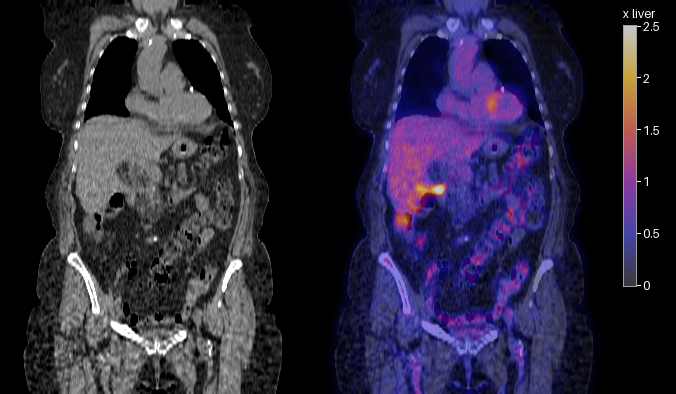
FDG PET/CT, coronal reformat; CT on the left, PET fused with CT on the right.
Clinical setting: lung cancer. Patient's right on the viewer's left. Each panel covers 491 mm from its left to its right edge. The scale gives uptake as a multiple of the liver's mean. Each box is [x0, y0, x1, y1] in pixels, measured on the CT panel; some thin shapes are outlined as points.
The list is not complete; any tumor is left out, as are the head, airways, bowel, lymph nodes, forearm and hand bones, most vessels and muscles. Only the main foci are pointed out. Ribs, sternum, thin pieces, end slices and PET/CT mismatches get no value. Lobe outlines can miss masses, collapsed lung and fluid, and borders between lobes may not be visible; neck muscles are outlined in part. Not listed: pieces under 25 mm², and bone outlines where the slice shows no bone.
The plane lies in the middle of the trunk.
Outlined structures:
- Urinary bladder: [140, 328, 179, 340]; peak uptake 0.8 times the liver's mean
- Liver: [75, 116, 179, 215]; here 1.0 times the whole liver's mean outside the focus
- Right middle lobe: [86, 88, 129, 118]; mean uptake 0.3 times the liver's
- Left upper lobe: outline 177,41 196,41 208,53 220,78 222,96 228,109 231,124 228,121 224,121 223,118 219,118 215,103 207,91 201,90 200,87 194,87 180,63 177,62 177,56 173,49 173,44 176,44; mean uptake 0.2 times the liver's
- Right upper lobe: [92, 38, 136, 93]; mean uptake 0.2 times the liver's
- Pancreas: [140, 175, 159, 215] and [177, 163, 186, 183]; mean uptake 0.5 times the liver's
- Stomach: [172, 138, 196, 158]; mean uptake 0.6 times the liver's
- Left thyroid lobe: [157, 0, 162, 8]
- Right thyroid lobe: [145, 0, 156, 12]
- Myocardium: [170, 91, 211, 127]; mean uptake 1.1 times the liver's
- Right atrium: [125, 88, 151, 118]; mean uptake 0.7 times the liver's
- Left ventricle: [180, 97, 206, 121]; mean uptake 0.9 times the liver's
- Right ventricle: [149, 81, 183, 127]; mean uptake 0.8 times the liver's
- Aorta: [137, 41, 165, 93]; mean uptake 0.8 times the liver's
- Left external iliac or femoral artery: [196, 306, 201, 315]
- Left femoral artery: [207, 341, 211, 346]
- Right external iliac artery: [115, 297, 120, 305]
- Right common iliac artery: [147, 238, 157, 243]
- Left external iliac or femoral vein: [193, 313, 200, 327]
- Left femoral vein: [198, 335, 203, 346]
- Right external iliac or femoral vein: [116, 306, 121, 318]
- Portal and splenic vein: [127, 156, 162, 180] and [169, 166, 172, 171]; mean uptake 0.8 times the liver's
- Pulmonary artery: [161, 63, 181, 83]; mean uptake 0.7 times the liver's
- Left gluteus medius: [236, 278, 245, 302]
- Right gluteus medius: [59, 275, 75, 324]; mean uptake 0.4 times the liver's
- Left gluteus minimus: [227, 278, 239, 305]; mean uptake 0.3 times the liver's
- Right gluteus minimus: [74, 269, 86, 315]; mean uptake 0.4 times the liver's
- Left iliopsoas: [203, 275, 224, 337]; mean uptake 0.3 times the liver's
- Right iliopsoas: [92, 275, 114, 318] and [86, 331, 102, 346]; mean uptake 0.4 times the liver's
- Left pubic bone: outline 180,331 185,331 185,337 183,337 182,340 177,340 176,343 169,346 163,355 162,352 158,352 158,344 160,344 161,341 168,341 169,338 173,338 174,335 179,335; mean uptake 0.5 times the liver's
- Left ilium: outline 233,260 239,260 240,265 239,268 235,268 234,271 231,272 225,290 223,290 224,278
- Right ilium: outline 70,253 77,253 78,259 84,266 85,271 88,272 88,277 91,278 96,302 99,306 97,315 92,312 92,300 86,287 85,278 78,268 68,262; mean uptake 0.8 times the liver's
- Right pubic bone: outline 111,322 126,325 127,328 133,331 134,335 143,338 144,341 148,341 149,344 156,344 155,352 147,352 145,347 137,343 136,340 131,340 130,337 125,337 124,334 119,334 119,331 112,327; mean uptake 0.5 times the liver's
- Left clavicle: [171, 22, 181, 30]
- Right clavicle: [136, 19, 147, 33]
- Right ribs: [127, 31, 129, 37] and [109, 34, 114, 40] and [98, 50, 102, 55] and [90, 69, 94, 74] and [86, 84, 89, 93] and [82, 103, 85, 108] and [76, 122, 79, 127] and [75, 141, 76, 149] and [72, 166, 74, 171]
- Left ribs: [199, 41, 205, 46] and [212, 56, 215, 62] and [220, 72, 222, 77] and [223, 88, 226, 96] and [228, 103, 231, 112] and [234, 122, 236, 130] and [238, 147, 241, 155]
A focus of increased uptake lies in the liver, at [108, 188, 111, 190]; peak uptake 2.1 times the liver's mean.
Further areas of uptake in the abdomen or pelvis: [121, 184, 132, 193]; peak above 2.5 times the liver's mean, the top of the scale.